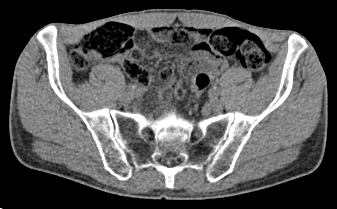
CT, axial slice, soft-tissue window.
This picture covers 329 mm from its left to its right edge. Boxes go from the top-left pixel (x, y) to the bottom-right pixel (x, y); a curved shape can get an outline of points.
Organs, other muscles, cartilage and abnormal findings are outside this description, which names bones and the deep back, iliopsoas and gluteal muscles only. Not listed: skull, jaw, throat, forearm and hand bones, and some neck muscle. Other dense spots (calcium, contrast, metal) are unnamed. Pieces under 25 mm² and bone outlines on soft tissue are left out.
Pelvis.
The left iliac bone is at outline (294, 33) (305, 41) (306, 46) (294, 63) (288, 94) (280, 105) (252, 127) (231, 171) (210, 182) (207, 170) (229, 137) (232, 115) (237, 112) (256, 115) (277, 94) (286, 68) (289, 36). The right iliac bone is at outline (47, 26) (55, 27) (60, 82) (66, 94) (87, 112) (100, 109) (111, 112) (112, 132) (125, 156) (125, 174) (129, 173) (126, 179) (118, 179) (106, 169) (83, 118) (53, 89) (46, 50) (38, 38) (38, 33). Sacrum: (112, 112) to (232, 188). Left paraspinal muscles: (178, 172) to (203, 191). The right paraspinal muscles are at (132, 169) to (163, 189). Left gluteus maximus: outline (289, 149) (297, 152) (286, 165) (243, 182) (224, 183) (244, 164). The right gluteus maximus is at outline (33, 141) (43, 141) (75, 155) (86, 156) (106, 173) (108, 180) (98, 180) (65, 163) (44, 159) (32, 148). The left gluteus medius is at outline (307, 67) (314, 67) (322, 78) (319, 106) (311, 128) (291, 142) (249, 159) (241, 159) (241, 152) (253, 133) (297, 97). The right gluteus medius is at (18, 72) to (94, 154). Left gluteus minimus: (286, 73) to (300, 103). Right gluteus minimus at outline (36, 49) (42, 52) (46, 77) (60, 103) (52, 100) (41, 88) (36, 72). The left iliopsoas muscle is at (218, 49) to (286, 111). Right iliopsoas muscle: (60, 56) to (125, 108).